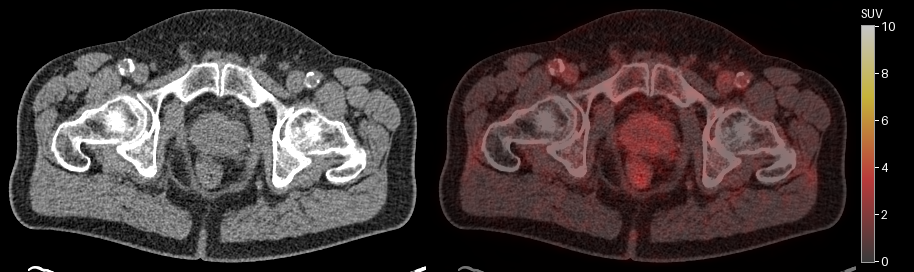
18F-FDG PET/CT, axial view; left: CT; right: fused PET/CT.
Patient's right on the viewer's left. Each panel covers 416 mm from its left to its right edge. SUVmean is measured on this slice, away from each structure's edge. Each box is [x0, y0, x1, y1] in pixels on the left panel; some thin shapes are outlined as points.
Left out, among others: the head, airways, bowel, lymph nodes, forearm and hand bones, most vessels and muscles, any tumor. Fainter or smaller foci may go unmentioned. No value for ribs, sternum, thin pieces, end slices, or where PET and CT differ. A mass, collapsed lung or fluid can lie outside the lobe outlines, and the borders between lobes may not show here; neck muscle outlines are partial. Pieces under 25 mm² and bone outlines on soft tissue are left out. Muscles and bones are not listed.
The slice passes through the pelvis.
Anatomy and uptake:
Left femoral artery: [304, 72, 320, 88]
Right femoral artery: [119, 60, 132, 73]
Left femoral vein: [286, 72, 303, 93]; SUVmean 1.8
Right femoral vein: [132, 63, 148, 80]; SUVmean 1.8